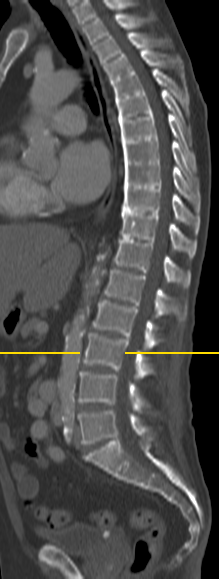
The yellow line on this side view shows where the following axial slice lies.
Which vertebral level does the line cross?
Level: L3.
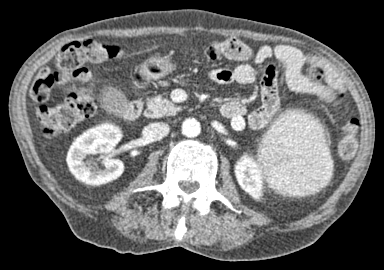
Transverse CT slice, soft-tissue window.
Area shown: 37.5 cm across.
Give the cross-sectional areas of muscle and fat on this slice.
Skeletal muscle: 121 cm², mean density 3 HU
Visceral fat: 190 cm²
Subcutaneous fat: 96 cm², mean density -81 HU